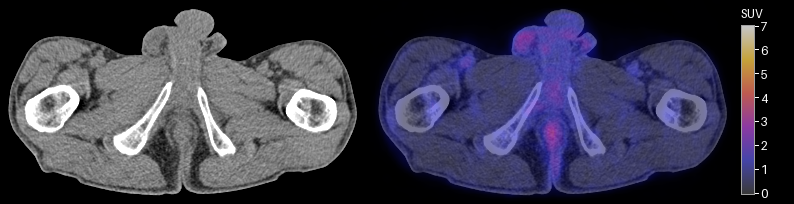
FDG PET/CT, axial view; left: CT; right: fused PET/CT.
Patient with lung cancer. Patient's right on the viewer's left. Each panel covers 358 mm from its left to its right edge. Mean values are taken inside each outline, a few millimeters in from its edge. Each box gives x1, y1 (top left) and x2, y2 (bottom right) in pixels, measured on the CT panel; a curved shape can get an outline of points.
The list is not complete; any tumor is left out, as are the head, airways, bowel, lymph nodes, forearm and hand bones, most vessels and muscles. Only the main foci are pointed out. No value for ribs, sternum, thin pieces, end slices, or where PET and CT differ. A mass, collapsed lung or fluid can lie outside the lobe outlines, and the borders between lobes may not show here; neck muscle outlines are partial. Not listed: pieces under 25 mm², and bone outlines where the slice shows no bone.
Pelvic level.
Left gluteus maximus, x1=202 y1=138 x2=333 y2=184, SUVmean 0.6. The right gluteus maximus is at x1=36 y1=135 x2=161 y2=184, SUVmean 0.5. Left iliopsoas at x1=282 y1=81 x2=296 y2=92. Right iliopsoas, x1=62 y1=67 x2=85 y2=84, SUVmean 0.8. The left inferior pubic (ischiopubic) ramus and ischium are at outline 197,87 206,94 207,106 216,126 235,147 232,154 220,155 211,144 207,122 197,98, SUVmean 1.1. Right inferior pubic (ischiopubic) ramus and ischium, outline 168,82 172,84 169,95 141,149 136,154 120,152 114,144 114,136 135,125 153,106, SUVmean 1.1. Left femur, x1=286 y1=89 x2=337 y2=132, SUVmean 0.7. Right femur, x1=25 y1=85 x2=78 y2=132, SUVmean 0.7.